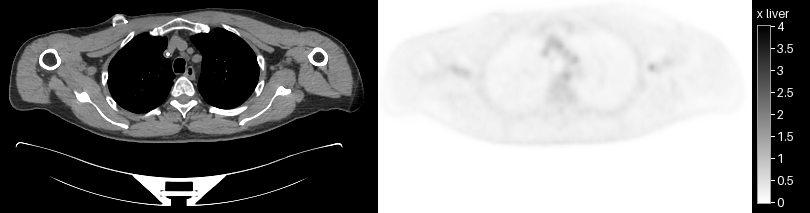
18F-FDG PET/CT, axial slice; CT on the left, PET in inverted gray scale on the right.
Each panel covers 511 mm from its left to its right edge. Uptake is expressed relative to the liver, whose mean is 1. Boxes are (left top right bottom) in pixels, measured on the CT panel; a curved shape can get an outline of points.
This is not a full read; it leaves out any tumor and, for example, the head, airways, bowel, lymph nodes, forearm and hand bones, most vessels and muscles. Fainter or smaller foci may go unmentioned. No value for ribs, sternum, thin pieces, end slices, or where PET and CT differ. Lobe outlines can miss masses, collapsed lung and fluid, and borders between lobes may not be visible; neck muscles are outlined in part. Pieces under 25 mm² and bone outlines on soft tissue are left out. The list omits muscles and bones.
Thoracic level.
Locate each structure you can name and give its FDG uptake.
On this slice:
- Left lower lobe: (219 106 232 108)
- Left upper lobe: (192 32 257 106); mean uptake 0.2 times the liver's
- Right upper lobe: (108 37 174 111); mean uptake 0.2 times the liver's